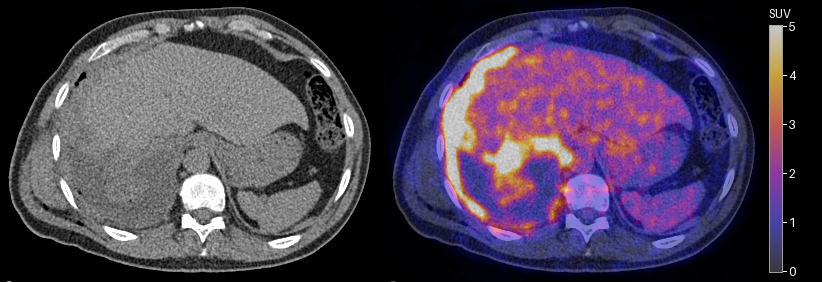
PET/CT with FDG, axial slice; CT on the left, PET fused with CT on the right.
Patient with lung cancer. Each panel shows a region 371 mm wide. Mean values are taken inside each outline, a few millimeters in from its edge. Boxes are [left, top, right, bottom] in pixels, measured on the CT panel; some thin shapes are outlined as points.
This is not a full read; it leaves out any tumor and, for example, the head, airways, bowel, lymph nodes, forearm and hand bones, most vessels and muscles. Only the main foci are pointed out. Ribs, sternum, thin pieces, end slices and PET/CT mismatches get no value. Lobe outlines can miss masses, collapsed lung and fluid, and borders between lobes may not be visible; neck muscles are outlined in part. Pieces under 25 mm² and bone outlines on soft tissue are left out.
The slice passes through the abdomen.
| Structure | Location | Uptake |
|---|---|---|
| liver | [73, 42, 306, 159] and [279, 220, 312, 234] | SUVmean about 2.3 outside the focus |
| spleen | [238, 182, 320, 233] | SUVmean about 1.6 |
| stomach | [216, 132, 301, 187] | SUVmean about 1.8 |
| aorta | [184, 148, 209, 173] | SUVmean about 1.8 |
| inferior vena cava | [161, 128, 173, 138] | - |
| left deep back muscles | [208, 233, 263, 259] | SUVmean about 0.5 |
| right deep back muscles | [139, 229, 198, 255] | SUVmean about 0.6 |
| vertebra | [182, 174, 224, 212] and outline 184,219 202,226 213,222 223,222 224,227 211,228 202,241 197,230 192,227 182,227 182,220 | - |
| right ribs | [89, 44, 108, 60] and [56, 84, 67, 107] and [53, 136, 59, 158] and [62, 180, 76, 207] and [105, 226, 136, 239] | - |
| left ribs | [311, 60, 328, 76] and [344, 116, 352, 136] and [336, 170, 349, 198] and [268, 236, 299, 247] | - |
There is a focus of increased uptake at the edge of the liver (peak over SUV 5, where the scale ends), at [100, 134, 144, 175].
Further areas of uptake in the abdomen or pelvis: [59, 47, 131, 217] and [145, 136, 187, 166]; brightest of these: peak over SUV 5, where the scale ends.